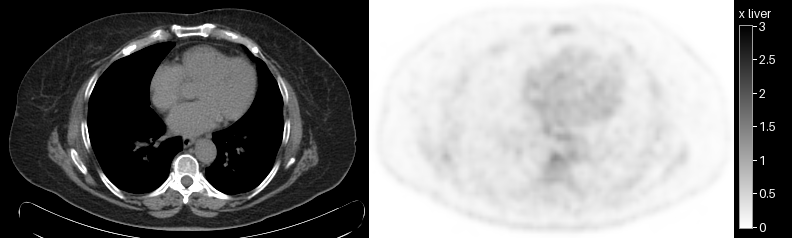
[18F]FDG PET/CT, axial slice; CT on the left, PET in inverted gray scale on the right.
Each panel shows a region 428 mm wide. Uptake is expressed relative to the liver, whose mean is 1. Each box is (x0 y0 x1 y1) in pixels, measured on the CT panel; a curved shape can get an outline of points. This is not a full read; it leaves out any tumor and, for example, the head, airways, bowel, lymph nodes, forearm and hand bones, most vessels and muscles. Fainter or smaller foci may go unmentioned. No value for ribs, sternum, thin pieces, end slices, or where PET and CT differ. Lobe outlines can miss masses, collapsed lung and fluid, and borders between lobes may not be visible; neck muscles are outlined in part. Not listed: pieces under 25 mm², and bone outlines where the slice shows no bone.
Chest.
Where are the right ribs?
At (118 51 128 55) and (85 76 95 98) and (82 123 89 150) and (150 173 173 195) and (101 174 123 198).
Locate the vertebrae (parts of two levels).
At (171 155 203 190) and (176 189 196 197).
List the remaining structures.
Left scapula: (288 159 293 165)
Left atrium: (167 101 217 136); about 0.7 x liver
Lower lobe of the left lung: (206 103 282 193); about 0.3 x liver
Right scapula: (71 150 85 172)
Aorta: (195 139 216 163); about 0.8 x liver
Left ventricle: (193 65 250 118); about 0.6 x liver
Left paraspinal muscles: (190 194 221 208); about 0.3 x liver
Lower lobe of the right lung: (88 105 181 192); about 0.3 x liver
Right paraspinal muscles: (149 192 181 207); about 0.4 x liver
Upper lobe of the left lung: (245 59 282 117); about 0.2 x liver
Left ribs: (278 79 287 102) and (283 122 289 143) and (249 164 278 198) and (199 175 227 198)
Middle lobe of the right lung: (89 42 174 117); about 0.2 x liver
Right ventricle: (172 46 230 85); about 0.6 x liver
Sternum: (176 26 205 36)
Right atrium: (148 66 182 112); about 0.7 x liver
Heart muscle: outline 232,58 244,59 252,65 257,76 257,89 251,106 239,119 222,123 218,119 235,113 247,100 251,89 249,71 241,64 234,64 211,85 195,85 218,65